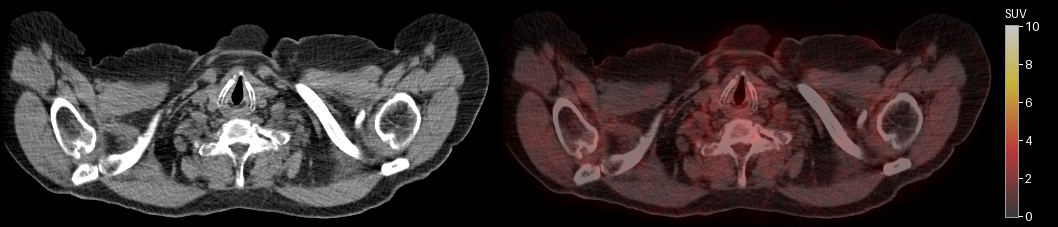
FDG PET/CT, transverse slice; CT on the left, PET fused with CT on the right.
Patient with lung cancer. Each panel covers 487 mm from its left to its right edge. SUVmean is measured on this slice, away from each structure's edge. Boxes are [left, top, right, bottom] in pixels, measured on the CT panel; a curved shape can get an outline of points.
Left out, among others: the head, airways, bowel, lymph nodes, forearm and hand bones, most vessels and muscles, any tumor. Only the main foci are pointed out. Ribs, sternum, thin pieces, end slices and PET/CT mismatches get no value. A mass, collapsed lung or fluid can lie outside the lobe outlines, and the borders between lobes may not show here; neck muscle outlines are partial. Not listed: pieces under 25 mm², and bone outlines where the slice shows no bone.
Level of the lower cervical spine.
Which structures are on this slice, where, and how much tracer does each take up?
Outlined structures:
- Right thyroid lobe: [210, 93, 217, 104]
- Left deep back muscles (part): [248, 154, 279, 182]; SUVmean 1.2
- Right deep back muscles (part): [201, 157, 230, 182]; SUVmean 1.3
- Left clavicle: outline 296,84 307,87 318,97 344,135 360,149 359,156 346,152 333,140 317,113 296,89; SUVmean 0.8
- Right clavicle: outline 158,114 146,146 132,164 116,172 100,170 102,159 132,150; SUVmean 0.8
- Left humerus: [374, 93, 419, 150]; SUVmean 0.6
- Right humerus: [51, 97, 95, 160]; SUVmean 0.9
- Left scapula: [382, 157, 407, 175] and [355, 111, 363, 126]; SUVmean 0.8
- Right scapula: [73, 156, 97, 184]; SUVmean 0.6
- Vertebrae (parts of two levels): [223, 119, 248, 130] and outline 246,126 250,126 260,139 276,143 277,149 255,150 248,155 251,143 238,139 228,143 230,153 218,150 201,155 203,143 219,142 223,133 236,139 246,133 and [237, 154, 247, 186]; SUVmean 1.5
- Left rib: [271, 132, 289, 142]